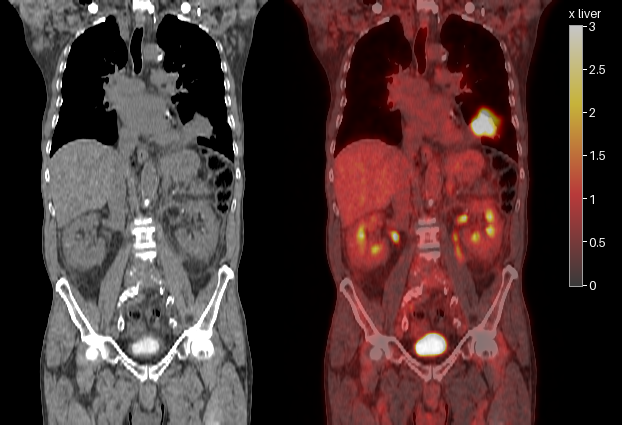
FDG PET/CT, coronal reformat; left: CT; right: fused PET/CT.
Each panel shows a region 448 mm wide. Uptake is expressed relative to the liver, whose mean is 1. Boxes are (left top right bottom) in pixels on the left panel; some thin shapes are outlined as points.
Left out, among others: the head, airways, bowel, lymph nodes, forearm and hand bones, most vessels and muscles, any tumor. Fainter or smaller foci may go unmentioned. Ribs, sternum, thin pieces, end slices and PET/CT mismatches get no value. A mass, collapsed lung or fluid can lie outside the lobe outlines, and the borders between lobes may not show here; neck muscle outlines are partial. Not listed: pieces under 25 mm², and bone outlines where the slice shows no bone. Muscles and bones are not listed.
The plane lies in the middle of the trunk.
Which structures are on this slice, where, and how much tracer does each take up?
| Structure | Location | Uptake |
|---|---|---|
| left adrenal gland | (162 184 170 202) | - |
| urinary bladder | (132 334 155 358) | peak above 3 times the liver's mean, the top of the scale |
| left kidney | (177 200 217 255) | mean uptake 1.1 times the liver's |
| right kidney | (62 212 104 265) | mean uptake 1.1 times the liver's |
| liver | (51 141 117 227) | mean uptake on this slice 1.0 times the whole liver's mean |
| left lower lobe | (196 87 234 158) | mean uptake 0.3 times the liver's |
| right lower lobe | (51 112 116 155) | mean uptake 0.2 times the liver's |
| right middle lobe | (59 94 113 118) | mean uptake 0.2 times the liver's |
| left upper lobe | (158 16 223 121) | mean uptake 0.2 times the liver's |
| right upper lobe | (62 16 127 99) | mean uptake 0.2 times the liver's |
| pancreas | (190 184 210 193) | mean uptake 0.7 times the liver's |
| stomach | (161 150 200 180) | mean uptake 0.9 times the liver's |
| myocardium | (157 128 177 146) | - |
| left atrium | (120 94 165 136) | mean uptake 0.7 times the liver's |
| right atrium | (120 128 134 140) | - |
| aorta | (141 159 157 199) and (143 44 160 58) | mean uptake 0.8 times the liver's |
| left iliac artery | (151 269 166 286) and (166 297 172 308) | - |
| left external iliac artery | (170 319 175 324) | - |
| right iliac artery | outline 137,284 140,284 140,286 138,287 135,296 128,296 127,299 123,299 119,305 120,297 124,291 127,291 128,287 136,287 and (117 316 123 330) | - |
| left iliac vein | (140 275 157 286) | - |
| left external iliac vein | (173 325 181 333) | - |
| right common iliac vein | (124 275 134 286) | - |
| right external iliac vein | (111 325 118 336) | - |
| inferior vena cava | (108 131 137 230) | mean uptake 0.8 times the liver's |
| pulmonary artery | (108 78 143 93) and (151 72 168 83) | mean uptake 0.7 times the liver's |
On PET there is increased uptake at (176 216 182 221), (203 212 208 221) and (203 228 209 233), in or next to the left kidney (brightest of these: peak uptake 2.9 times the liver's mean). Increased uptake in or close to the right kidney lies at (74 228 79 240) and (89 247 92 252); highest among them: peak uptake 2.7 times the liver's mean.
There is a focus of increased uptake in the left lung field, in or next to the left lower lobe (peak above 3 times the liver's mean, the top of the scale), at (186 106 216 136).
There is also increased uptake at (108 231 113 240) (peak above 3 times the liver's mean, the top of the scale).